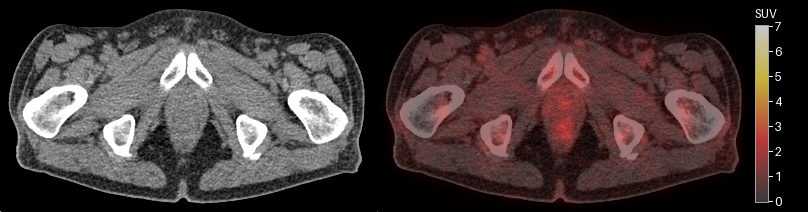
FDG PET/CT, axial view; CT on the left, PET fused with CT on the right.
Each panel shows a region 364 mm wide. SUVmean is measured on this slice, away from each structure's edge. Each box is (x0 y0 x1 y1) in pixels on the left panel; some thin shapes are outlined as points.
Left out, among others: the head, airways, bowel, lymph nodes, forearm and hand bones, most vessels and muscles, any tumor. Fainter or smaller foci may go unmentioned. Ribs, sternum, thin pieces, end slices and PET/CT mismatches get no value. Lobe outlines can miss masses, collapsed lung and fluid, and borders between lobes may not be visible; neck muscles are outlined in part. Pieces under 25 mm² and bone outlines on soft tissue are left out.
The slice passes through the pelvis.
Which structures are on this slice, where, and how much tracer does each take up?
On this slice:
- Left gluteus maximus: (203 147 335 189); mean SUV 0.5
- Right gluteus maximus: (33 139 163 186); mean SUV 0.5
- Left iliopsoas muscle: (284 64 306 86); mean SUV 0.8
- Right iliopsoas muscle: (67 56 94 80); mean SUV 0.7
- Left ischium: (236 114 266 158); mean SUV 1.1
- Left pubis: (187 51 212 93); mean SUV 1.5
- Right ischium: (104 114 134 157); mean SUV 1.1
- Right pubis: (161 51 185 92); mean SUV 1.6
- Left femur: (288 89 346 143); mean SUV 0.7
- Right femur: (23 84 87 137); mean SUV 0.6